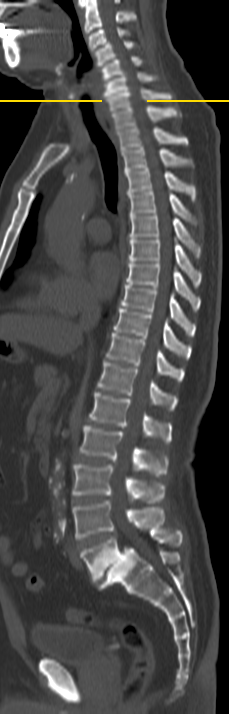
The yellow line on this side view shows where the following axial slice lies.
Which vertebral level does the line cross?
The line runs through the body of C7.
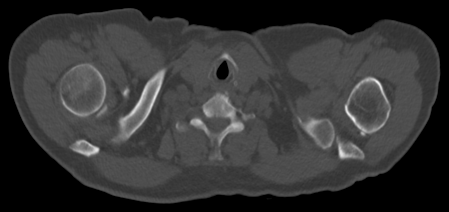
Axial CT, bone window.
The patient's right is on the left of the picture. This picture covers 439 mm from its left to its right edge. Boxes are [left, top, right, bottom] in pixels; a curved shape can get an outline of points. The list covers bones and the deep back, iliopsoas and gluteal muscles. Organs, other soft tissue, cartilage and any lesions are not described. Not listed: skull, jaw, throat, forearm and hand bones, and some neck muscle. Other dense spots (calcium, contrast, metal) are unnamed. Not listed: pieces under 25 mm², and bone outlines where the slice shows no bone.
The C7 vertebra is at outline 217,93 226,93 229,103 237,110 234,120 243,125 240,131 227,132 219,148 215,148 203,129 190,123 203,122 212,133 223,131 232,121 230,118 220,115 207,117 203,111 203,104 and [240, 110, 254, 120] and [215, 150, 222, 158]. Part of T1: [177, 122, 186, 131] and [192, 118, 202, 123]. Left clavicle at [297, 116, 334, 148]. The right clavicle is at outline 162,68 166,70 145,119 123,140 111,140 118,117 136,105 147,82. Left humerus at [344, 76, 390, 134]. Right humerus at [59, 63, 106, 117]. The left scapula is at [335, 134, 363, 159]. Right scapula at [71, 139, 98, 156] and [92, 103, 109, 117] and [123, 89, 128, 97]. Left deep back muscles (part) at [224, 135, 252, 161]. Right deep back muscles (part): [178, 133, 206, 160].